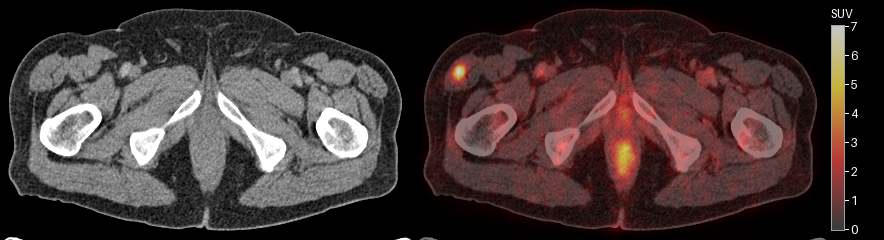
[18F]FDG PET/CT, axial view; CT on the left, PET fused with CT on the right.
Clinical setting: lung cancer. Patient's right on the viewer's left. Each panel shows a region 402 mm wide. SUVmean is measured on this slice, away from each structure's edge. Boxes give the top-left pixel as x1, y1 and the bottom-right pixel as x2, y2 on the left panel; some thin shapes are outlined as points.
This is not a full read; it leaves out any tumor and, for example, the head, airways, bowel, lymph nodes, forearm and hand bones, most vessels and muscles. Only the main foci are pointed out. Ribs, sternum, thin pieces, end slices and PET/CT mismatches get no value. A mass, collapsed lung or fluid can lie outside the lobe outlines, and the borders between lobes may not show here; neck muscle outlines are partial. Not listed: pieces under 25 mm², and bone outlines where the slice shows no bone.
Pelvis.
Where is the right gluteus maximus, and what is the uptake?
At x1=34 y1=156 x2=171 y2=203; SUVmean 0.6.
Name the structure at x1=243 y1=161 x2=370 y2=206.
Left gluteus maximus, SUVmean 0.7.
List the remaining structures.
Right femur: x1=40 y1=103 x2=101 y2=155; SUVmean 0.8
Left inferior pubic (ischiopubic) ramus and ischium: outline 218,92 254,129 281,139 285,144 284,154 270,171 260,166 262,161 255,147 218,106; SUVmean 1.3
Right inferior pubic (ischiopubic) ramus and ischium: outline 197,90 201,97 196,108 164,127 156,151 147,163 140,165 131,149 132,133 165,126 178,107; SUVmean 1.4
Right iliopsoas: x1=85 y1=75 x2=114 y2=102; SUVmean 0.8
Left femur: x1=316 y1=108 x2=368 y2=158; SUVmean 0.9
Left iliopsoas: x1=309 y1=89 x2=330 y2=109; SUVmean 0.9
There is increased uptake outside the named organs at x1=204 y1=144 x2=216 y2=170 and x1=39 y1=66 x2=49 y2=78 (highest among them: peak above SUV 7, the top of the scale).